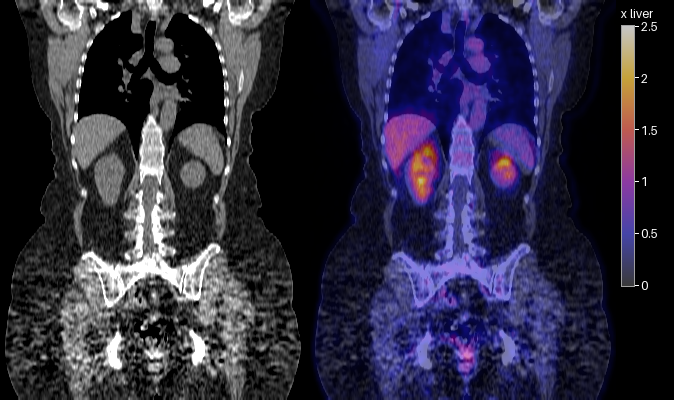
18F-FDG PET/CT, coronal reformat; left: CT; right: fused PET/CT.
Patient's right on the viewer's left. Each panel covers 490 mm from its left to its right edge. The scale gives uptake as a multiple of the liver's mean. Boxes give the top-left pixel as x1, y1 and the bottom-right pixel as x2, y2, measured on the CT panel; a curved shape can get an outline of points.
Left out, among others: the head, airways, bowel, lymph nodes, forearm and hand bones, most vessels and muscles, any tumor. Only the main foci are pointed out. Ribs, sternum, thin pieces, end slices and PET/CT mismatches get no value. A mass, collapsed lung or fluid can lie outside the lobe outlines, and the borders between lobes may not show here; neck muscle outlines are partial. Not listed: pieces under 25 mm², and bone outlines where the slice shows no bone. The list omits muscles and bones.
The plane lies in the back part of the trunk.
Structures:
- Left kidney: x1=180 y1=159 x2=205 y2=186; mean uptake 1.3 times the liver's
- Right kidney: x1=94 y1=153 x2=123 y2=205; mean uptake 1.4 times the liver's
- Liver: x1=75 y1=112 x2=125 y2=168; here 1.1 times the whole liver's mean
- Left lower lobe: x1=170 y1=84 x2=224 y2=143; mean uptake 0.3 times the liver's
- Right lower lobe: x1=78 y1=81 x2=152 y2=155; mean uptake 0.4 times the liver's
- Right middle lobe: x1=105 y1=81 x2=112 y2=83
- Left upper lobe: x1=165 y1=16 x2=222 y2=86 and x1=179 y1=84 x2=187 y2=90; mean uptake 0.2 times the liver's
- Right upper lobe: x1=81 y1=12 x2=140 y2=83; mean uptake 0.3 times the liver's
- Spleen: x1=178 y1=125 x2=223 y2=174; mean uptake 0.6 times the liver's
- Aorta: x1=160 y1=100 x2=175 y2=130 and x1=157 y1=37 x2=172 y2=49; mean uptake 0.8 times the liver's
- Pulmonary artery: x1=163 y1=56 x2=178 y2=71; mean uptake 0.7 times the liver's
Increased uptake in or close to the left kidney lies at x1=192 y1=159 x2=197 y2=165; peak uptake 2.1 times the liver's mean. Increased uptake in or close to the right kidney lies at x1=108 y1=178 x2=112 y2=183 and x1=116 y1=150 x2=118 y2=152; brightest of these: peak uptake 2.3 times the liver's mean.